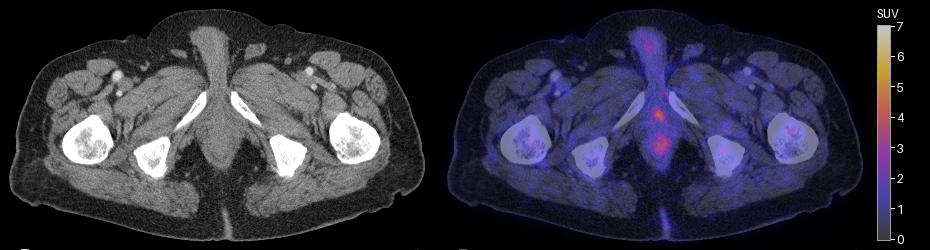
PET/CT with FDG, transverse slice; CT on the left, PET fused with CT on the right.
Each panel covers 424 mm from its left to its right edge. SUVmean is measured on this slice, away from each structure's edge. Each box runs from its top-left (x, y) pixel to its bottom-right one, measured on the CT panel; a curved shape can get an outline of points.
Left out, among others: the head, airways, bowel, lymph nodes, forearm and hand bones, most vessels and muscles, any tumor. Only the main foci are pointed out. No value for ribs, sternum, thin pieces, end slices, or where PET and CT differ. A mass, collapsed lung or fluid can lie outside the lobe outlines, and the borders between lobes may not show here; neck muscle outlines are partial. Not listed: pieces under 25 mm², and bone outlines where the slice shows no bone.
Pelvis.
[{"structure": "left gluteus maximus", "location": "(248, 168) to (368, 215)", "uptake": "SUVmean about 0.6"}, {"structure": "right gluteus maximus", "location": "(62, 165) to (196, 215)", "uptake": "SUVmean about 0.6"}, {"structure": "left iliopsoas", "location": "(323, 91) to (344, 115)", "uptake": "SUVmean about 0.8"}, {"structure": "right iliopsoas", "location": "(91, 99) to (108, 116)", "uptake": "SUVmean about 0.9"}, {"structure": "left ischium", "location": "(269, 134) to (305, 176)", "uptake": "SUVmean about 1.4"}, {"structure": "left inferior pubic (ischiopubic) ramus", "location": "outline (232, 91) (235, 91) (248, 109) (255, 114) (262, 127) (259, 129) (251, 126) (232, 106) (229, 96)", "uptake": "SUVmean about 1.1"}, {"structure": "right ischium", "location": "(134, 137) to (170, 178)", "uptake": "SUVmean about 1.2"}, {"structure": "right inferior pubic (ischiopubic) ramus", "location": "outline (202, 93) (205, 93) (205, 102) (202, 109) (184, 126) (176, 129) (180, 120) (191, 109) (192, 103)"}, {"structure": "left femur", "location": "(329, 113) to (380, 164)", "uptake": "SUVmean about 1.2"}, {"structure": "right femur", "location": "(62, 115) to (113, 164)", "uptake": "SUVmean about 1.2"}]